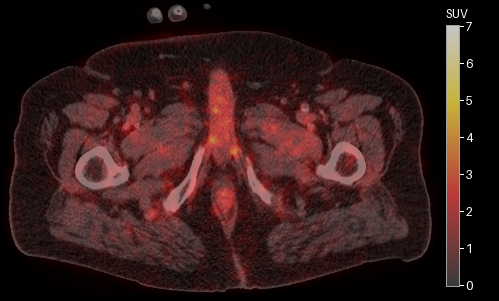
FDG PET/CT, axial slice; fused image.
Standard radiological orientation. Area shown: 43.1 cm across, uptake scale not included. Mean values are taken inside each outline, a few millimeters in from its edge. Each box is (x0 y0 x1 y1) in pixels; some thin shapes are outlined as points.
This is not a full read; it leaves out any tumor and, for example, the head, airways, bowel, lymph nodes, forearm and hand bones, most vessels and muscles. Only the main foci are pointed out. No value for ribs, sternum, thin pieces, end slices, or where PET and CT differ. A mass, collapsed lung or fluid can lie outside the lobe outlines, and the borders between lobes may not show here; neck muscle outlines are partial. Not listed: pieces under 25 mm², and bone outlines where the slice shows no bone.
Pelvic level.
Outlined structures:
- Left gluteus maximus: (273 198 398 260); SUVmean 0.5
- Right gluteus maximus: (54 201 199 268); SUVmean 0.7
- Left inferior pubic (ischiopubic) ramus and ischium: outline 247,158 253,174 264,189 270,193 270,203 263,201 250,186
- Right inferior pubic (ischiopubic) ramus and ischium: outline 200,147 204,149 192,191 175,211 167,211 163,202 187,177; SUVmean 1.1
- Left femur: (317 142 365 184); SUVmean 1.1
- Right femur: (75 146 128 189); SUVmean 0.9